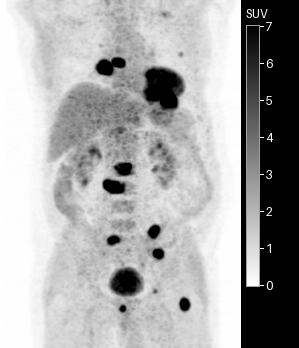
FDG PET of the trunk, maximum intensity projection, anterior view, from the shoulders to the upper thighs; darker means more uptake.
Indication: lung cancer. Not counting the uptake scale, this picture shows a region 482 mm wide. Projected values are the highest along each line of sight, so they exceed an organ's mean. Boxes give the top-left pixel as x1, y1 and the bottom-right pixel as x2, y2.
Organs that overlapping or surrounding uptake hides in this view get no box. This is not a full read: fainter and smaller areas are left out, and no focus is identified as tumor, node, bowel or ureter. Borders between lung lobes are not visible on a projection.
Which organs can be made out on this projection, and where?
Organs that stand out:
Heart: x1=110 y1=62 x2=185 y2=101; peak above the display maximum of SUV 7
Liver: x1=47 y1=82 x2=156 y2=167; around SUV 3.0 as projected
Left kidney: x1=145 y1=134 x2=179 y2=191; SUV up to 5.9 here
Right kidney: x1=69 y1=136 x2=104 y2=192; SUV up to 6.1 here
Bladder: x1=108 y1=267 x2=143 y2=298; peak above the display maximum of SUV 7
There is a focus of increased uptake in the chest, left of the midline (peak above the display maximum of SUV 7), at x1=159 y1=92 x2=177 y2=111. Increased uptake in the chest, right of the midline covers x1=93 y1=55 x2=126 y2=76 (peak above the display maximum of SUV 7). There is a focus of increased uptake over the spine (peak above the display maximum of SUV 7), at x1=101 y1=178 x2=126 y2=194. Focal uptake over the left pelvic bone, at x1=146 y1=223 x2=160 y2=240: peak above the display maximum of SUV 7. A focus of increased uptake lies over the spine, at x1=112 y1=161 x2=134 y2=176; peak above the display maximum of SUV 7. Focal uptake over the left pelvic bone, at x1=151 y1=247 x2=164 y2=260: peak above the display maximum of SUV 7.